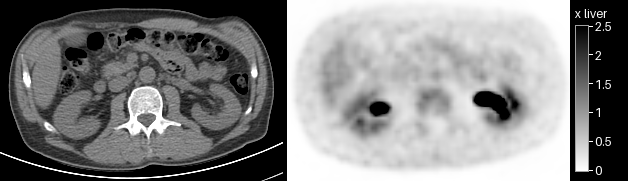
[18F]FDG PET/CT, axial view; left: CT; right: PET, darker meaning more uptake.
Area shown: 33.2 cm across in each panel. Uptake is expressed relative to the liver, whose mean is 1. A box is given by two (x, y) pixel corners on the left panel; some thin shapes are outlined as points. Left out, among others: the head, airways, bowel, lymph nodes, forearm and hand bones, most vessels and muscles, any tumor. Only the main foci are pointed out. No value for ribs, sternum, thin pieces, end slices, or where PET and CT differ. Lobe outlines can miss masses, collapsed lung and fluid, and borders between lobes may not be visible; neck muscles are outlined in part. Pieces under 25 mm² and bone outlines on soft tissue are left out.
Abdomen.
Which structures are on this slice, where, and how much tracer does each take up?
The gallbladder is at (67, 33)-(83, 42). Left kidney (191, 84)-(240, 129): mean uptake 1.5 times the liver's. Right kidney (53, 91)-(99, 138): mean uptake 1.3 times the liver's. Liver (33, 38)-(61, 106): mean uptake on this slice 1.0 times the whole liver's mean. Pancreas, (103, 61)-(131, 77), mean uptake 0.7 times the liver's. Aorta (139, 66)-(154, 82): mean uptake 0.9 times the liver's. Inferior vena cava: (108, 77)-(128, 91). Left deep back muscles (153, 126)-(207, 157): mean uptake 0.4 times the liver's. The right deep back muscles are at (86, 132)-(145, 162), mean uptake 0.4 times the liver's. The left psoas is at (163, 87)-(179, 116), mean uptake 0.3 times the liver's. The right psoas is at (111, 95)-(124, 123), mean uptake 0.3 times the liver's. Vertebra (116, 87)-(179, 137): mean uptake 1.1 times the liver's. Right ribs: (24, 76)-(29, 87) and (44, 123)-(54, 131).
On PET there is increased uptake at (187, 91)-(223, 120) and (221, 94)-(231, 109), in or next to the left kidney (brightest of these: peak above 2.5 times the liver's mean, the top of the scale). Increased uptake in or close to the right kidney lies at (82, 102)-(102, 115); peak above 2.5 times the liver's mean, the top of the scale.